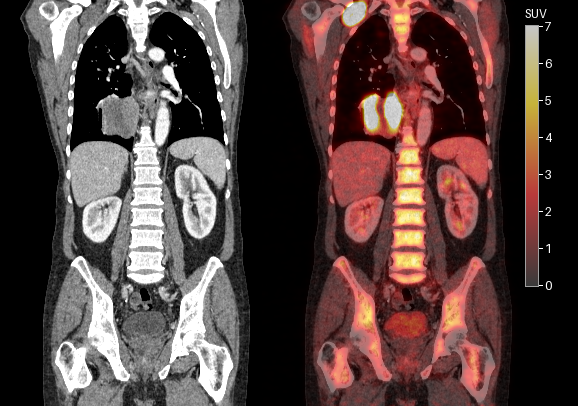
18F-FDG PET/CT, coronal slice; CT on the left, PET fused with CT on the right.
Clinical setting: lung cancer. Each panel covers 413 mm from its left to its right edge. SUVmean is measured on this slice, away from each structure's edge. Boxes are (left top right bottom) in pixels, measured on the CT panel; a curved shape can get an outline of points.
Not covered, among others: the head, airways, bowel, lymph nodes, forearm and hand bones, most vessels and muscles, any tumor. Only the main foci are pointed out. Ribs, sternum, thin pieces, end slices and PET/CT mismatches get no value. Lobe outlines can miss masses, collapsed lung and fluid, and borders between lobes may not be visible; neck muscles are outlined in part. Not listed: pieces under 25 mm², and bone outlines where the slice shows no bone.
The plane lies in the back part of the trunk.
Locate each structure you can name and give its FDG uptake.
Anatomy and uptake:
Right adrenal gland: (123 162 127 172)
Urinary bladder: (123 316 164 335); peak SUV 3.3 in this picture
Left kidney: (174 164 216 238); SUVmean about 2.0
Right kidney: (82 196 120 241); SUVmean about 2.0
Liver: (70 141 127 206); SUVmean about 1.9
Left lower lobe: (168 78 223 144); SUVmean about 0.4
Right lower lobe: outline 102,89 105,89 100,92 94,101 92,113 94,129 101,136 131,136 130,150 117,142 106,139 88,139 70,148 74,118 74,93 101,91 and (107 79 131 88); SUVmean about 0.5
Left upper lobe: (149 12 212 83); SUVmean about 0.4
Right upper lobe: (74 15 125 92); SUVmean about 0.5
Spleen: (170 136 225 188); SUVmean about 2.4
Aorta: (154 102 169 146) and (148 47 162 60); SUVmean about 1.6
Right iliac vein: (123 284 125 289)
Pulmonary artery: (162 66 179 88)
Left gluteus medius: (212 269 234 341); SUVmean about 0.8
Right gluteus medius: (55 269 82 343); SUVmean about 0.8
Left gluteus minimus: (202 293 220 342); SUVmean about 1.0
Right gluteus minimus: outline 86,291 89,292 91,302 89,325 83,335 69,341 68,339 76,333 81,325; SUVmean about 0.8
Left iliopsoas: outline 163,188 166,188 169,194 181,240 183,278 186,279 196,270 201,271 200,281 187,292 182,291 182,286 175,277 168,260 165,239 167,224 163,218 166,204 162,196; SUVmean about 0.8
Right psoas: (111 190 130 271); SUVmean about 0.7
Right iliopsoas: (91 269 111 293); SUVmean about 0.9
Left ilium and acetabulum: outline 212,256 216,257 222,266 219,266 212,275 202,298 201,321 204,331 203,333 185,335 183,344 187,349 186,353 177,355 170,361 172,342 180,319 182,299 201,281; SUVmean about 3.0
Left inferior pubic (ischiopubic) ramus and ischium: (158 364 169 378)
Right ilium, acetabulum and ischium: outline 77,256 81,256 84,259 91,277 111,302 111,320 117,338 119,359 128,374 128,378 125,380 117,378 109,360 99,350 97,339 88,333 92,314 92,296 87,282 76,267 71,266; SUVmean about 2.9
Sacrum: (128 273 162 283); SUVmean about 3.8
Right clavicle: (68 0 89 5)
Left femur: (182 330 231 402); SUVmean about 1.7
Right femur: (56 341 90 392) and (89 335 101 346); SUVmean about 1.9
Right humerus: (39 0 58 21); SUVmean about 0.4
Left scapula: outline 192,0 218,0 215,3 214,16 229,60 230,81 227,87 224,87 223,83 224,59 212,17 203,5; SUVmean about 2.5
Right scapula: (50 3 81 59); SUVmean about 1.9
Vertebrae (parts of 13 levels): (125 0 157 8) and (128 9 148 23) and (130 24 146 36) and (135 36 144 48) and (137 49 142 50) and (143 127 148 128) and (137 131 153 145) and (135 147 157 163) and (134 166 161 183) and (130 187 162 204) and (131 209 162 224) and (129 229 162 247) and (128 252 162 269); SUVmean about 5.1 outside the foci
Right ribs: (107 0 117 11) and (118 9 126 14) and (88 26 94 34) and (77 44 81 51) and (72 61 75 69) and (70 76 73 84) and (68 91 73 99) and (68 106 72 116) and (67 123 70 133) and (66 146 69 155) and (66 170 69 178) and (67 196 71 202)
Left ribs: (160 0 166 4) and (149 7 158 13) and (184 18 192 25) and (198 31 204 38) and (207 46 211 55) and (210 62 214 69) and (215 76 218 83) and (217 92 221 101) and (221 110 225 120) and (224 134 227 144) and (226 160 228 168) and (226 190 228 197)
On PET there is increased uptake at (184 179 187 183), in or next to the left kidney (peak SUV 4.6 in this picture).
Increased uptake in the chest, right of the midline covers (120 90 148 134) (peak over SUV 7, where the scale ends). There is a focus of increased uptake in the chest, right of the midline, next to the right scapula and the right clavicle (peak over SUV 7, where the scale ends), at (79 0 105 26). Increased uptake in the chest, right of the midline, next to the right lower lobe covers (98 92 120 133) (peak over SUV 7, where the scale ends). Focal uptake at the edge of the spine, at (132 14 146 23): peak SUV 5.3 in this picture. Focal uptake in the spine, at (133 26 144 32): peak SUV 5.0 in this picture. Focal uptake in the lower neck, near the midline, next to the spine and a left rib, at (146 3 148 10): peak SUV 3.6 in this picture. At the edge of a vertebra, degenerative change or muscle can take up FDG; infection, inflammation or a tumor can look the same.